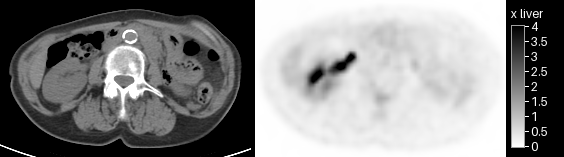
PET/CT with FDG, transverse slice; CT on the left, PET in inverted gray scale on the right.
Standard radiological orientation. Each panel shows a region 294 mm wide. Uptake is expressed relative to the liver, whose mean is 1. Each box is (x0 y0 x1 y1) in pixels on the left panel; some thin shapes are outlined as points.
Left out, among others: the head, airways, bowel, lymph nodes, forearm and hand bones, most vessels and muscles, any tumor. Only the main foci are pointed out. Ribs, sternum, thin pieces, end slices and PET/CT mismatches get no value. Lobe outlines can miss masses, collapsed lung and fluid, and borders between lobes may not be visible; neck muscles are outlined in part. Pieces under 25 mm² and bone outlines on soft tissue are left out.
The slice passes through the abdomen.
[{"structure": "right kidney", "location": "(43 59 85 100)", "uptake": "mean uptake 1.9 times the liver's"}, {"structure": "liver", "location": "(29 50 46 87)", "uptake": "mean uptake on this slice 0.9 times the whole liver's mean"}, {"structure": "aorta", "location": "(122 30 137 43)"}, {"structure": "inferior vena cava", "location": "(106 40 116 48)"}, {"structure": "left deep back muscles", "location": "(129 95 173 132)", "uptake": "mean uptake 0.3 times the liver's"}, {"structure": "right deep back muscles", "location": "(75 96 117 129)", "uptake": "mean uptake 0.4 times the liver's"}, {"structure": "left psoas", "location": "(149 59 161 85)"}, {"structure": "right psoas", "location": "(89 59 101 82)"}, {"structure": "vertebrae (parts of two levels)", "location": "(104 46 161 104) and (110 88 116 96) and (130 89 134 97)", "uptake": "mean uptake 0.6 times the liver's"}]
On PET there is increased uptake at (52 52 100 86), in or next to the right kidney (peak above 4 times the liver's mean, the top of the scale).